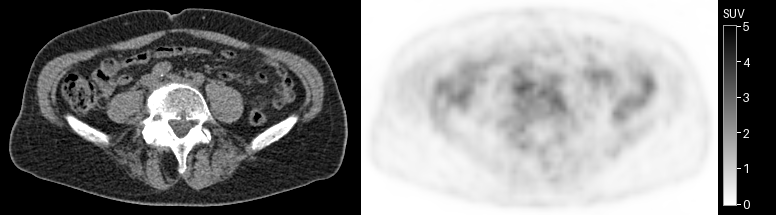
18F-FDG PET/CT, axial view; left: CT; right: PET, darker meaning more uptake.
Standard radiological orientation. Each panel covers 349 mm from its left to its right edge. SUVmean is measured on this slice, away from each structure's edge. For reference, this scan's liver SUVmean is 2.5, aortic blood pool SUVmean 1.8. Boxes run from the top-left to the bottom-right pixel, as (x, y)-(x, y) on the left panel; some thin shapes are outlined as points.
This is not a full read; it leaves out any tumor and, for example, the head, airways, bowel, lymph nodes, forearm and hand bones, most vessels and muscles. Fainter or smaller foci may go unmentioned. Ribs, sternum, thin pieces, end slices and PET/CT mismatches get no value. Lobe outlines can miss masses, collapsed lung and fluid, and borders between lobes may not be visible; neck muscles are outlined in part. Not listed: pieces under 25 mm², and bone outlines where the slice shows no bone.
Level of the iliac crests.
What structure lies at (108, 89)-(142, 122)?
Right psoas muscle, mean SUV 0.8.
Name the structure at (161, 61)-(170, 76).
Right common iliac artery.
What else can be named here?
Right iliac bone: outline (68, 113) (92, 129) (107, 135) (108, 142) (94, 142) (78, 134) (66, 120)
Left iliac artery: (194, 72)-(204, 83)
Left paraspinal muscles: (189, 144)-(239, 186); mean SUV 0.8
Vertebra: (137, 84)-(211, 173); mean SUV 2.0
Right paraspinal muscles: (117, 144)-(174, 186); mean SUV 0.7
Left iliac bone: outline (291, 115) (298, 119) (285, 134) (262, 148) (249, 148) (251, 141) (260, 133); mean SUV 1.0
Left psoas muscle: (206, 81)-(241, 120); mean SUV 1.0
Left iliac vein: (168, 73)-(199, 86)